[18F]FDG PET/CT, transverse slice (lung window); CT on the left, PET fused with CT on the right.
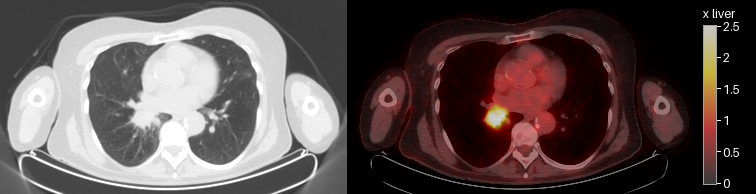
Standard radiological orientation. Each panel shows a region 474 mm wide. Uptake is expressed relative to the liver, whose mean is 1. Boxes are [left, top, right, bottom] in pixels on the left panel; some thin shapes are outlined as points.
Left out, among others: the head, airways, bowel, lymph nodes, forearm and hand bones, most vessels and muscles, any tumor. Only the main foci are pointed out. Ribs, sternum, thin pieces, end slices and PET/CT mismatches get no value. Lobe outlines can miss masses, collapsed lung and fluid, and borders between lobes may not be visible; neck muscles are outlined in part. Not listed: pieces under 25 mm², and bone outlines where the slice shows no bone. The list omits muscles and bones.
Thoracic level.
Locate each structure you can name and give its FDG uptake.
Outlined structures:
Lower lobe of the left lung: [188, 78, 258, 164]; about 0.2 x liver
Lower lobe of the right lung: [95, 112, 171, 166]; about 0.2 x liver
Middle lobe of the right lung: [89, 73, 142, 130]; about 0.2 x liver
Upper lobe of the left lung: [181, 35, 256, 99]; about 0.1 x liver
Upper lobe of the right lung: [87, 42, 163, 108]; about 0.2 x liver
Heart muscle: [187, 63, 214, 91]
Left atrium: [154, 87, 198, 112]; about 0.7 x liver
Right atrium: [142, 64, 152, 86]
Right ventricle: [168, 47, 195, 68]; about 0.6 x liver
Aorta: [153, 62, 178, 84] and [184, 112, 205, 133]; about 0.7 x liver
A focus of increased uptake lies in the chest, right of the midline, next to the lower lobe of the right lung, at [135, 106, 156, 128]; peak above the display maximum of 2.5 x liver.